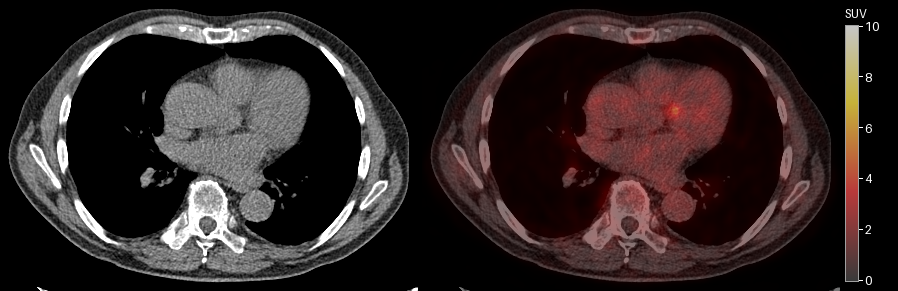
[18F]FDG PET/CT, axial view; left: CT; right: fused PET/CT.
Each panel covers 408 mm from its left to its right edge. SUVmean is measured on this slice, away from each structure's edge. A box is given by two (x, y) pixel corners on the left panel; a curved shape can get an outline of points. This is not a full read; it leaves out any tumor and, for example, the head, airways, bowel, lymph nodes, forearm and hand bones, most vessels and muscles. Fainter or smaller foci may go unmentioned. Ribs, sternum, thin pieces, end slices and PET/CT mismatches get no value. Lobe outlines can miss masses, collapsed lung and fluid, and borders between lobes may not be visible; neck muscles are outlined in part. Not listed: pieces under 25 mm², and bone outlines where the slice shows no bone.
Thoracic level.
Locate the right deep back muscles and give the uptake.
At (150, 243)-(200, 265); SUVmean 0.7.
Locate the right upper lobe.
At (140, 35)-(221, 66) and (68, 149)-(95, 177).
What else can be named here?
Vertebrae (parts of two levels): (170, 181)-(243, 253) and (197, 241)-(212, 254); SUVmean 1.6
Myocardium: (241, 66)-(310, 150); SUVmean 2.1
Right middle lobe: (67, 37)-(218, 162); SUVmean 0.4
Right ribs: (79, 40)-(110, 74) and (59, 97)-(70, 123) and (57, 141)-(67, 173) and outline (76, 201) (81, 203) (87, 213) (103, 229) (104, 234) (110, 240) (118, 243) (107, 242) (97, 236) (80, 216) and outline (183, 213) (186, 214) (186, 224) (177, 230) (168, 242) (161, 240) (160, 236)
Left ribs: (322, 47)-(344, 76) and (356, 98)-(364, 123) and (358, 147)-(369, 179) and outline (351, 203) (352, 207) (340, 227) (320, 245) (310, 250) (331, 223) and (229, 217)-(234, 227)
Right ventricle: (211, 61)-(263, 102); SUVmean 1.4
Left ventricle: (254, 80)-(293, 140); SUVmean 1.9
Left lower lobe: (247, 154)-(360, 240) and (265, 187)-(276, 197); SUVmean 0.4
Sternum: (202, 27)-(232, 42)
Left upper lobe: outline (282, 35) (298, 38) (315, 47) (337, 71) (357, 117) (360, 153) (333, 153) (298, 165) (273, 166) (285, 152) (301, 142) (313, 96) (310, 80) (296, 66) (260, 57) (231, 56) (225, 46); SUVmean 0.4
Left scapula: (360, 181)-(386, 208)
Right scapula: outline (31, 145) (37, 146) (42, 151) (47, 165) (59, 183) (58, 187) (34, 158)
Left deep back muscles: (210, 244)-(260, 268); SUVmean 0.7
Aorta: (167, 83)-(224, 128) and (239, 191)-(272, 222); SUVmean 1.7
Right lower lobe: (74, 161)-(153, 236) and (151, 185)-(175, 222) and (149, 156)-(173, 170) and (155, 172)-(165, 178); SUVmean 0.4
Left atrium: (190, 131)-(263, 176); SUVmean 1.6